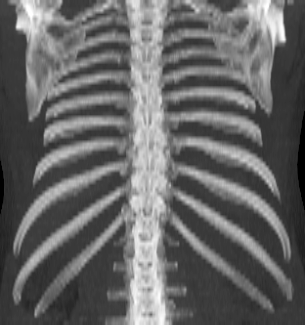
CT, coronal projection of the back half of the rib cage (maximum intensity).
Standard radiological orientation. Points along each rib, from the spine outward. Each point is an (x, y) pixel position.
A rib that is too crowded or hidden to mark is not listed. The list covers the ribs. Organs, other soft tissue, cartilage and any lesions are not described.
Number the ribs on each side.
Right 2nd rib: (117, 7) (95, 14) (75, 20)
Right 3rd rib: (117, 20) (96, 24)
Right 4th rib: (117, 36) (96, 41)
Right 5th rib: (116, 56) (96, 57) (75, 66)
Right 6th rib: (116, 76) (95, 78) (74, 82)
Right 7th rib: (116, 97) (95, 99) (75, 104)
Right 8th rib: (118, 122) (97, 122) (76, 124)
Right 9th rib: (119, 143) (99, 143) (78, 150)
Right 10th rib: (119, 165) (98, 172) (76, 184)
Right 11th rib: (118, 192) (96, 209) (74, 225)
Right 12th rib: (116, 223) (94, 247) (73, 267)
Left 2nd rib: (175, 3) (216, 11)
Left 3rd rib: (175, 18)
Left 4th rib: (175, 35) (196, 32)
Left 5th rib: (175, 56) (196, 51) (216, 54)
Left 6th rib: (175, 75) (196, 69) (216, 72)
Left 7th rib: (174, 93) (195, 93) (216, 93)
Left 8th rib: (176, 117) (197, 115) (218, 120)
Left 9th rib: (177, 142) (199, 143) (220, 151)
Left 10th rib: (178, 168) (198, 175) (218, 185)
Left 11th rib: (176, 193) (196, 206) (216, 220)
Left 12th rib: (174, 219) (194, 241) (215, 260)